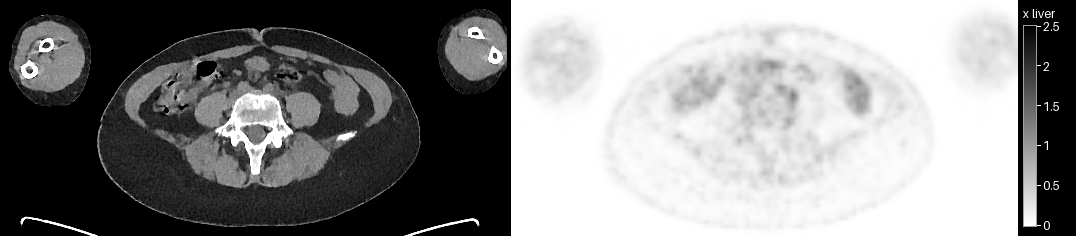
FDG PET/CT, axial slice; left: CT; right: PET, darker meaning more uptake.
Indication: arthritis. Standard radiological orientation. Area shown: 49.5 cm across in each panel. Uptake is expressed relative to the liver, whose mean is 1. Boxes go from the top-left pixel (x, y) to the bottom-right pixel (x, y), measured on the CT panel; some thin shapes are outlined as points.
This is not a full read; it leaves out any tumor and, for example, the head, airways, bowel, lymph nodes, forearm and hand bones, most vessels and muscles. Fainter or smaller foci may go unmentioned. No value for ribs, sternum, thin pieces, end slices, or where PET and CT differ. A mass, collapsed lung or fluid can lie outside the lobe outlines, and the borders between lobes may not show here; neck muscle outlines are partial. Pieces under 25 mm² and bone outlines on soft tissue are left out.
Level of the iliac crests.
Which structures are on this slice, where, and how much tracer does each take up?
Structures:
Left iliac artery: (264, 83) to (277, 92)
Right iliac artery: (238, 80) to (249, 90)
Left iliac vein: (250, 87) to (256, 93)
Right iliac vein: (229, 89) to (240, 102)
Left paraspinal muscles: (264, 143) to (325, 185); about 0.3 x liver
Right paraspinal muscles: (187, 140) to (248, 185); about 0.2 x liver
Left psoas muscle: (286, 93) to (317, 125); about 0.2 x liver
Right psoas muscle: (195, 93) to (228, 125); about 0.2 x liver
Left iliac bone: (330, 128) to (359, 147)
Vertebra: (217, 93) to (290, 173); about 0.5 x liver